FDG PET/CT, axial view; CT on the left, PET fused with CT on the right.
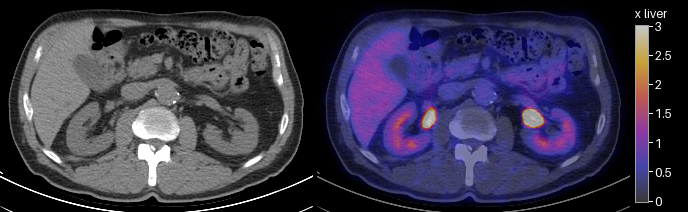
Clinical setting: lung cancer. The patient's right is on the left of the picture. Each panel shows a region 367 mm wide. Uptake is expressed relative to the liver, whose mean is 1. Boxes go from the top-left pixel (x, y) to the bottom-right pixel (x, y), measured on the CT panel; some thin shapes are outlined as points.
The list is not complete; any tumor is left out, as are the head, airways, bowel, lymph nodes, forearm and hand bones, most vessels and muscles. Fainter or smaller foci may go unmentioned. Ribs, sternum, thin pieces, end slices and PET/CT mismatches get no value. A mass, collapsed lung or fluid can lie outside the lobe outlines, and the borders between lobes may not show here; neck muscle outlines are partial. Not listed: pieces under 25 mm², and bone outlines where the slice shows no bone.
Abdominal level.
Outlined structures:
- Gallbladder: (73, 55) to (100, 86); mean uptake 0.5 times the liver's
- Left kidney: (203, 108) to (257, 154); mean uptake 1.1 times the liver's
- Right kidney: (66, 103) to (113, 154); mean uptake 1.2 times the liver's
- Liver: (32, 22) to (93, 145); here 1.0 times the whole liver's mean
- Pancreas: (126, 58) to (156, 77); mean uptake 0.7 times the liver's
- Aorta: (156, 83) to (178, 104); mean uptake 0.7 times the liver's
- Inferior vena cava: (121, 82) to (145, 99); mean uptake 0.6 times the liver's
- Left deep back muscles: (159, 157) to (228, 191); mean uptake 0.3 times the liver's
- Right deep back muscles: (78, 157) to (146, 190); mean uptake 0.3 times the liver's
- Left psoas: (180, 119) to (194, 148); mean uptake 0.3 times the liver's
- Right psoas: (115, 113) to (132, 146); mean uptake 0.3 times the liver's
- Vertebrae (parts of two levels): (133, 121) to (156, 137) and (168, 129) to (178, 139) and (138, 145) to (146, 157) and (163, 146) to (169, 160) and (142, 148) to (164, 184)
- Right ribs: (24, 95) to (32, 119) and (44, 151) to (60, 163)
- Left ribs: (280, 114) to (287, 133) and (245, 156) to (261, 166)
Increased uptake in or close to the left kidney lies at (205, 109) to (226, 127); peak over 3 x liver, where the scale ends. On PET there is increased uptake at (105, 108) to (118, 128), in or next to the right kidney (peak over 3 x liver, where the scale ends).